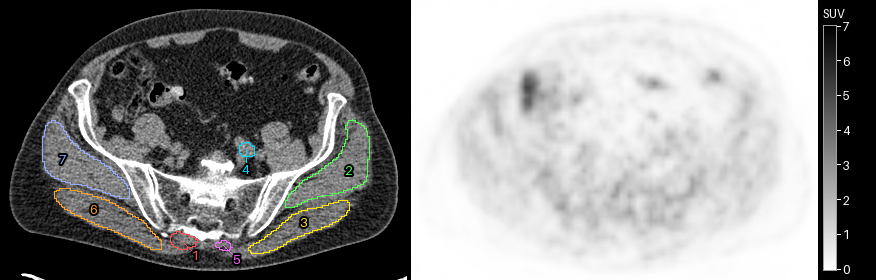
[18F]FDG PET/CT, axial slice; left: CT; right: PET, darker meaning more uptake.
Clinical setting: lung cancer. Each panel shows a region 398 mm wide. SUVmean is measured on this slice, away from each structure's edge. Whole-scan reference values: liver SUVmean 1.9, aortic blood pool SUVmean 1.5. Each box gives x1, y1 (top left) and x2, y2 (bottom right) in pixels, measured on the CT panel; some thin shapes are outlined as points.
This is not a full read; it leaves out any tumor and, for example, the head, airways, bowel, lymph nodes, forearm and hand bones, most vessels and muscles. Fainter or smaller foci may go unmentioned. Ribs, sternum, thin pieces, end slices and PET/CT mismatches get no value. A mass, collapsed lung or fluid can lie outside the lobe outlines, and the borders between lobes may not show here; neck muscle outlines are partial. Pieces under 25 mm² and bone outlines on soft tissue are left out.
The slice passes through the pelvis.
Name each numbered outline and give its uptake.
1: right paraspinal muscles, mean SUV 0.9
2: left gluteus medius, mean SUV 1.0
3: left gluteus maximus, mean SUV 0.8
4: left iliac vein
5: left paraspinal muscles
6: right gluteus maximus, mean SUV 0.6
7: right gluteus medius, mean SUV 1.0
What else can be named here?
Left iliac artery: x1=256 y1=150 x2=264 y2=158
Right iliac artery: x1=171 y1=143 x2=180 y2=150
Right iliac vein: x1=159 y1=137 x2=167 y2=147
Left gluteus minimus: x1=338 y1=128 x2=344 y2=141
Right gluteus minimus: outline 68,100 72,102 77,117 78,132 86,145 79,144 71,133 65,113 65,105
Left iliopsoas muscle: x1=261 y1=106 x2=327 y2=169; mean SUV 1.0
Right iliopsoas muscle: x1=91 y1=114 x2=164 y2=159; mean SUV 1.1
Left iliac bone: outline 330,93 340,94 346,100 335,117 331,152 294,180 272,219 260,232 250,235 248,231 267,190 268,177 294,170 322,149; mean SUV 1.7
Right iliac bone: outline 81,79 86,79 90,85 87,91 90,119 93,133 101,145 116,156 149,166 147,172 160,213 158,227 145,218 124,171 112,159 94,149 82,135 78,105 68,90 71,83; mean SUV 1.7
Sacrum: x1=150 y1=160 x2=267 y2=241; mean SUV 1.5
Further areas of uptake in the abdomen or pelvis: x1=113 y1=79 x2=122 y2=104; SUV up to 5.1 here.